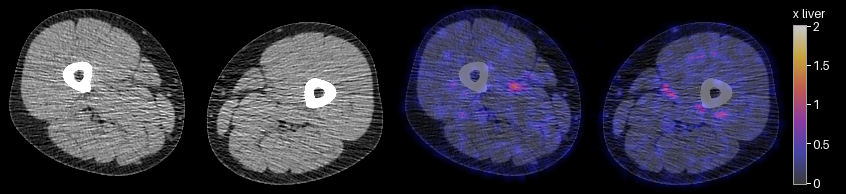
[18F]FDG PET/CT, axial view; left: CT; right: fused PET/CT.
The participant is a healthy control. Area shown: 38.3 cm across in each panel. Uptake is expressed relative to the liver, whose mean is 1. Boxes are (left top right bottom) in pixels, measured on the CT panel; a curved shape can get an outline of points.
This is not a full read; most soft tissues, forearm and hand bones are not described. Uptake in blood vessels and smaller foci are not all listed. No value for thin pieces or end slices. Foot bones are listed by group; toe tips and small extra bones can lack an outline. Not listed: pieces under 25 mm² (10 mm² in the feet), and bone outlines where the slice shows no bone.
The slice passes through the thighs.
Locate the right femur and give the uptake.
At (63 61 92 92); mean uptake 0.1 times the liver's.
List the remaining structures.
Left femur: (304 78 336 108); mean uptake 0.1 times the liver's